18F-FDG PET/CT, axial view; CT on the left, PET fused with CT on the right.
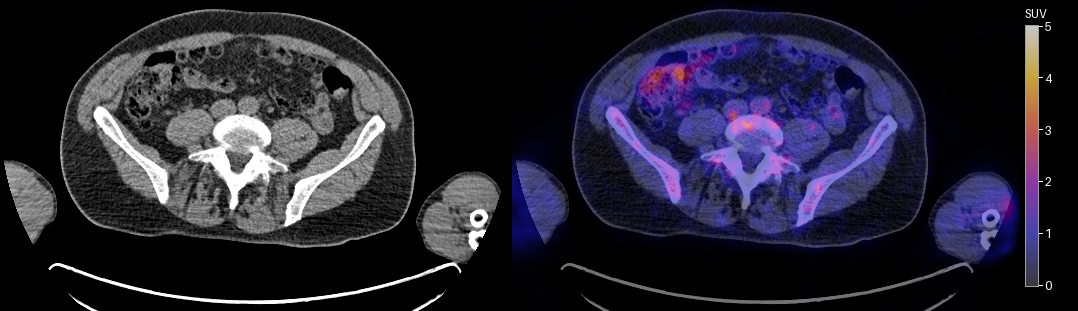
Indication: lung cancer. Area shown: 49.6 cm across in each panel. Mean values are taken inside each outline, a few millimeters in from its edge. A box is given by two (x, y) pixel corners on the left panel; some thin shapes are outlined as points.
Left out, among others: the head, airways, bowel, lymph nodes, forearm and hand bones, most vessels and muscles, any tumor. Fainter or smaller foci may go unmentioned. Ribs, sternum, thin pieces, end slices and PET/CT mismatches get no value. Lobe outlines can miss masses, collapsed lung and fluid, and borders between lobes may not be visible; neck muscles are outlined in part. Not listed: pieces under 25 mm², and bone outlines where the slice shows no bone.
Pelvis.
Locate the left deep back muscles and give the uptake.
At (240, 188)-(282, 231); SUVmean 0.5.
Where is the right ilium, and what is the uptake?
Outline (98, 105) (110, 113) (123, 137) (138, 153) (165, 170) (168, 187) (165, 203) (158, 198) (146, 170) (95, 120); SUVmean 1.6.
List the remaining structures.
Vertebrae (parts of two levels): (216, 116)-(267, 143) and outline (217, 147) (223, 148) (230, 171) (235, 176) (244, 171) (254, 156) (249, 150) (251, 147) (284, 165) (286, 170) (258, 172) (253, 167) (250, 171) (256, 175) (255, 179) (238, 189) (237, 203) (232, 208) (232, 193) (218, 168) (221, 170) (225, 163) (219, 161) (216, 167) (210, 161) (189, 157) and (217, 164)-(225, 169); SUVmean 1.2
Right iliacus: outline (123, 128) (143, 144) (154, 148) (159, 153) (160, 161) (152, 160) (137, 151) (127, 140); SUVmean 0.6
Aorta: (240, 96)-(257, 112)
Left ilium: outline (375, 115) (384, 121) (384, 129) (371, 139) (362, 154) (320, 181) (303, 204) (299, 220) (286, 226) (286, 209) (297, 182) (327, 172) (339, 164) (352, 151) (363, 128); SUVmean 1.4
Inferior vena cava: (211, 99)-(234, 115); SUVmean 1.3
Left psoas: (272, 119)-(314, 157); SUVmean 0.9
Right psoas: (167, 110)-(211, 146); SUVmean 0.8
Right gluteus medius: outline (101, 136) (110, 138) (142, 168) (153, 187) (150, 197) (141, 194) (121, 177) (101, 143); SUVmean 0.6
Right deep back muscles: (172, 172)-(227, 223); SUVmean 0.4
Left gluteus medius: outline (374, 142) (377, 144) (376, 163) (364, 186) (328, 211) (308, 212) (306, 207) (315, 190) (345, 170); SUVmean 0.6
Left iliacus: outline (355, 125) (360, 125) (359, 135) (344, 157) (319, 171) (303, 174) (301, 170) (312, 159) (336, 147); SUVmean 0.7